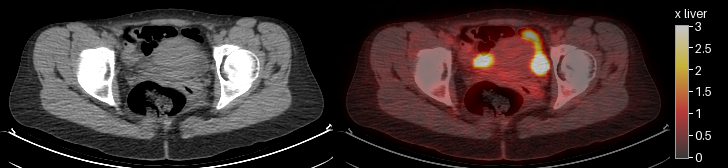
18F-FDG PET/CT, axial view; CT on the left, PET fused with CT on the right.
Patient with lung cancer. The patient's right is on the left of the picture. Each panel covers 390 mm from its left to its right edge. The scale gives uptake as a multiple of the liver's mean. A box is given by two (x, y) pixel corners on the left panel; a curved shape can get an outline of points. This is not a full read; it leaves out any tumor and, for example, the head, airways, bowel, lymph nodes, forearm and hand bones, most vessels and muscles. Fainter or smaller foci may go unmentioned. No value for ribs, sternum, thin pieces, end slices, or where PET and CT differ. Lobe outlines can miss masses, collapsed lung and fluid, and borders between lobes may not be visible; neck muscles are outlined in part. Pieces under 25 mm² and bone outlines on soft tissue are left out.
Pelvic level.
Structures:
Bladder: (190, 53)-(208, 72); peak above the display maximum of 3 x liver
Left external iliac or femoral artery: (220, 30)-(225, 36)
Right external iliac or femoral artery: (102, 32)-(107, 37)
Left external iliac or femoral vein: (213, 35)-(221, 44)
Right external iliac or femoral vein: (107, 37)-(116, 45)
Left gluteus maximus: outline (279, 80) (284, 81) (288, 91) (288, 102) (281, 110) (229, 130) (195, 136) (184, 134) (183, 126) (187, 120) (209, 120) (234, 110); about 0.3 x liver
Right gluteus maximus: outline (45, 85) (64, 89) (125, 122) (147, 126) (150, 135) (146, 138) (119, 135) (57, 115) (43, 103); about 0.3 x liver
Left gluteus medius: (269, 43)-(286, 83)
Right gluteus medius: (33, 37)-(60, 86); about 0.3 x liver
Left gluteus minimus: (263, 38)-(273, 75)
Right gluteus minimus: (57, 48)-(76, 84)
Left iliopsoas muscle: (226, 25)-(251, 44); about 0.3 x liver
Right iliopsoas muscle: (74, 26)-(105, 46); about 0.4 x liver
Left pelvic bone around the acetabulum: (214, 45)-(250, 108); about 0.5 x liver
Right pelvic bone around the acetabulum: (78, 47)-(114, 105); about 0.4 x liver
Left femur: (224, 48)-(258, 84); about 0.2 x liver
Right femur: (78, 57)-(105, 82)
Increased uptake in or close to the bladder lies at (186, 31)-(211, 74); peak above the display maximum of 3 x liver.
There is also increased uptake at (136, 54)-(154, 66) (peak above the display maximum of 3 x liver).